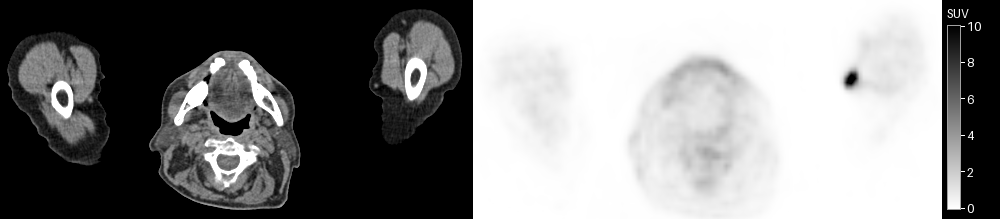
18F-FDG PET/CT, axial view; CT on the left, PET in inverted gray scale on the right.
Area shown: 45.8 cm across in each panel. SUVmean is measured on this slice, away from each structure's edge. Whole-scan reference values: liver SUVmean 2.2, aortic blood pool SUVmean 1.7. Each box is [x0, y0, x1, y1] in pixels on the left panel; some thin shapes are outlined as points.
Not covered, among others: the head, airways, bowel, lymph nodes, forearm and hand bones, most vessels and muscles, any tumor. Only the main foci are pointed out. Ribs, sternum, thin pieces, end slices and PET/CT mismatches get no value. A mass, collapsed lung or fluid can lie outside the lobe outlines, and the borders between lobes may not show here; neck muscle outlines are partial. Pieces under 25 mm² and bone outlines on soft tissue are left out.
Level of the upper cervical spine.
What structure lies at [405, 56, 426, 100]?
Left humerus, SUVmean 1.1.
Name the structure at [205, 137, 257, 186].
Cervical vertebra, SUVmean 2.4.
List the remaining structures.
Right humerus: [51, 80, 72, 118]; SUVmean 0.9
A focus of increased uptake lies in the left arm or shoulder, at [370, 69, 385, 88]; peak above SUV 10, the top of the scale. Focal uptake at the level of the upper neck, over 4 cm in front of the spine, at [225, 61, 256, 75]: peak SUV 4.0 in this picture.